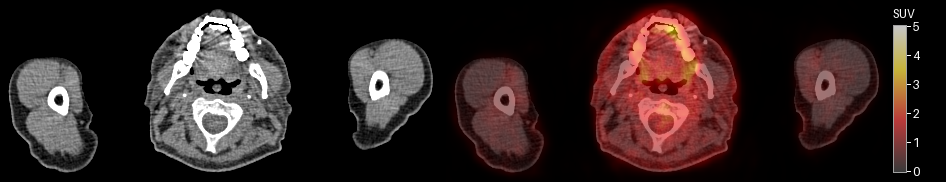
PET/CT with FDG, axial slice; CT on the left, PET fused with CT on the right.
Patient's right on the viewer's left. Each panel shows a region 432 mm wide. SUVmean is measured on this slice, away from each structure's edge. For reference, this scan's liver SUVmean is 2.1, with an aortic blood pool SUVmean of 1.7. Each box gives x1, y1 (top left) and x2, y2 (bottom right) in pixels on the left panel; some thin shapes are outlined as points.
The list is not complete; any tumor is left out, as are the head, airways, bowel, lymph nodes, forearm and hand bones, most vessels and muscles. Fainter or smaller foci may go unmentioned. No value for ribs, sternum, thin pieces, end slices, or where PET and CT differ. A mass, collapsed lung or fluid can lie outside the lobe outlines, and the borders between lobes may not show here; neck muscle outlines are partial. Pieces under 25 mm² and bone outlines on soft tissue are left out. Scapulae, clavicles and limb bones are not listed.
Level of the upper cervical spine.
Cervical vertebra, outline 198,98 206,102 220,100 241,109 231,130 215,141 214,151 207,150 206,137 193,117 192,105, SUVmean 1.9.
A focus of increased uptake lies at the level of the upper neck, over 4 cm in front of the spine, at x1=221 y1=25 x2=231 y2=37; peak SUV 3.7 in this picture.